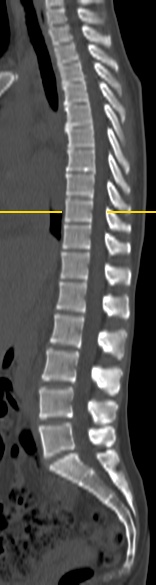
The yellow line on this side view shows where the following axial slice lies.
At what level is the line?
The slice is at T10.
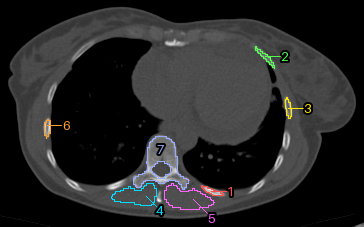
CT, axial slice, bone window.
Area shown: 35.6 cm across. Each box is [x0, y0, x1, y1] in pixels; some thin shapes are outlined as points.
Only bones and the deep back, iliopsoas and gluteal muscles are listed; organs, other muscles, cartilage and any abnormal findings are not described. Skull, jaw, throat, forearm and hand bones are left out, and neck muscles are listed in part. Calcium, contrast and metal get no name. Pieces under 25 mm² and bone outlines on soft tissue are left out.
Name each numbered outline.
1: left rib 10
2: left rib 5
3: left rib 6
4: right paraspinal muscles
5: left paraspinal muscles
6: right rib 7
7: T10
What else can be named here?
Part of T9: [156, 191, 160, 201]
Left rib 7: [283, 131, 288, 150]
Left rib 8: [272, 156, 282, 172]
Left rib 9: [248, 179, 264, 193]
Right rib 5: [71, 42, 93, 61]
Right rib 6: [47, 83, 56, 104]
Right rib 8: [47, 149, 56, 167]
Right rib 9: [66, 179, 85, 192]
Right rib 10: [108, 174, 137, 189]
Sternum: [165, 35, 186, 45]